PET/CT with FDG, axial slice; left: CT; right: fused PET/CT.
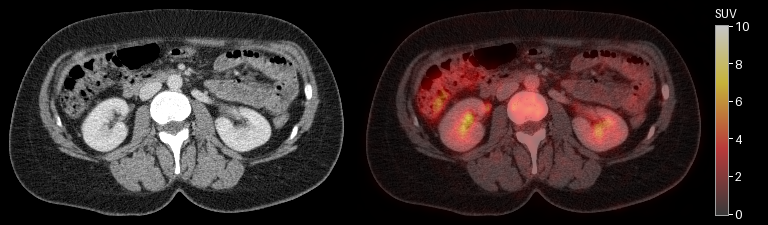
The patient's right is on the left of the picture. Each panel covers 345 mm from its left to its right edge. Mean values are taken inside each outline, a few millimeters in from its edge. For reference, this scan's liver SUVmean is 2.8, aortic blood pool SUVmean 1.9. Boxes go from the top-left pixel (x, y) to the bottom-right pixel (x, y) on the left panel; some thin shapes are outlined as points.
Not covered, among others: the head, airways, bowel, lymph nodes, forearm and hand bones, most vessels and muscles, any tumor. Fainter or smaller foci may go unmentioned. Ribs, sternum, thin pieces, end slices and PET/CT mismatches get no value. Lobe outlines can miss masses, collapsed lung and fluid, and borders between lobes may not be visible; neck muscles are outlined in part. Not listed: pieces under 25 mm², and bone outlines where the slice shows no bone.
Abdominal level.
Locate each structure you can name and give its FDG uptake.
On this slice:
Left kidney: (216, 106) to (271, 150); SUVmean 3.0, similar to the liver
Right kidney: (82, 97) to (129, 150); SUVmean 2.8, similar to the liver
Aorta: (167, 74) to (181, 88)
Inferior vena cava: (139, 82) to (161, 99)
Left deep back muscles: (182, 142) to (238, 185); SUVmean 0.9
Right deep back muscles: (113, 146) to (172, 189); SUVmean 0.8
Left psoas: (192, 102) to (212, 133); SUVmean 0.7
Right psoas: (133, 106) to (149, 139); SUVmean 1.0
Vertebra: (150, 91) to (191, 122) and outline (182, 131) (186, 131) (188, 136) (181, 142) (178, 149) (178, 172) (176, 173) (175, 154) (172, 146) (168, 142) (162, 141) (161, 134) (175, 137); SUVmean 3.7
Left ribs: (306, 86) to (311, 98) and (292, 126) to (297, 136)
Increased uptake in or close to the left kidney lies at (237, 119) to (254, 137); peak SUV 5.4 in this picture. Increased uptake in or close to the right kidney lies at (100, 112) to (117, 137); peak SUV 6.8 in this picture.
There is increased uptake at (76, 89) to (90, 110) (peak SUV 5.4 in this picture).